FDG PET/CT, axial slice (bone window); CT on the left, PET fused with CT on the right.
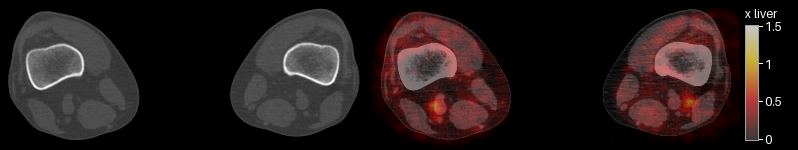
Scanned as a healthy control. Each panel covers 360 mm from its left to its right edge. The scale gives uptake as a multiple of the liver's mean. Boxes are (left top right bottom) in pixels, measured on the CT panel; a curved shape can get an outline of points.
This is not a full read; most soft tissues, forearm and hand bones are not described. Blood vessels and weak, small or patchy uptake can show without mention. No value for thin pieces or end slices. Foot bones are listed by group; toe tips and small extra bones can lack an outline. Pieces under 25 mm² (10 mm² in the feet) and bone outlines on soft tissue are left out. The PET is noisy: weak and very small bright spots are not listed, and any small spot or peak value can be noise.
The slice passes through the thighs.
The left femur is at (282 42 339 85), mean uptake 0.1 times the liver's. The right femur is at (25 43 84 90), mean uptake 0.1 times the liver's.